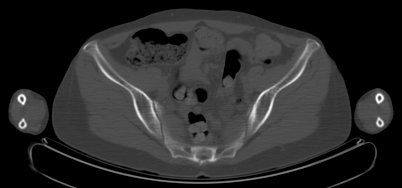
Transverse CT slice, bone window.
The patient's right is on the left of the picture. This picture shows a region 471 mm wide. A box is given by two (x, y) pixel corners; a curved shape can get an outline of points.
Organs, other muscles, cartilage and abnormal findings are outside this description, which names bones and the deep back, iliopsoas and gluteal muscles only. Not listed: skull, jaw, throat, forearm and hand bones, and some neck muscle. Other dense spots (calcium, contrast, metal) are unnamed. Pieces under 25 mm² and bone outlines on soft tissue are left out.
Pelvic level.
Structures:
- Left iliac bone: outline (308, 39) (317, 42) (319, 47) (311, 54) (301, 75) (276, 94) (265, 121) (256, 131) (248, 133) (249, 113) (256, 99) (291, 70) (303, 54)
- Right iliac bone: outline (92, 41) (96, 42) (100, 53) (120, 76) (154, 102) (153, 109) (160, 123) (160, 136) (151, 134) (137, 116) (130, 93) (105, 76) (93, 57) (83, 51) (83, 47)
- Sacrum: outline (163, 122) (170, 137) (184, 145) (183, 149) (187, 152) (190, 147) (205, 146) (215, 148) (215, 152) (219, 154) (243, 131) (244, 135) (242, 144) (232, 157) (221, 157) (200, 164) (185, 157) (172, 156) (164, 143) and (155, 103)-(161, 117)
- Left gluteus maximus: outline (310, 107) (316, 110) (316, 123) (311, 130) (248, 158) (238, 157) (244, 147) (275, 124)
- Right gluteus maximus: outline (92, 105) (107, 109) (146, 137) (161, 144) (170, 159) (163, 160) (142, 149) (101, 135) (90, 122) (89, 108)
- Left gluteus medius: outline (322, 59) (328, 65) (328, 76) (321, 97) (274, 118) (273, 115) (283, 98) (310, 79)
- Right gluteus medius: outline (80, 68) (118, 94) (133, 111) (137, 121) (128, 119) (107, 105) (87, 101) (79, 86)
- Left gluteus minimus: outline (314, 57) (316, 65) (310, 77) (296, 88) (280, 95) (285, 87) (302, 74)
- Right gluteus minimus: outline (87, 57) (127, 95) (125, 96) (95, 78) (88, 70)
- Left iliopsoas muscle: outline (299, 47) (302, 47) (301, 55) (269, 87) (257, 89) (247, 80) (246, 75) (251, 68) (269, 70) (283, 65) (294, 56)
- Right iliopsoas muscle: (109, 59)-(162, 90)